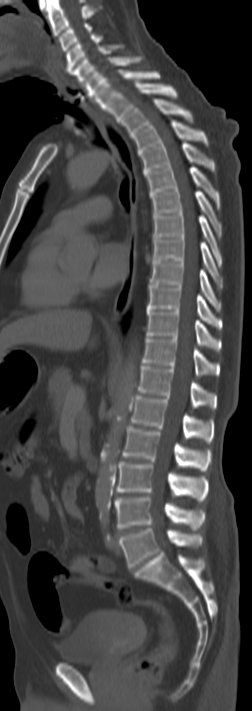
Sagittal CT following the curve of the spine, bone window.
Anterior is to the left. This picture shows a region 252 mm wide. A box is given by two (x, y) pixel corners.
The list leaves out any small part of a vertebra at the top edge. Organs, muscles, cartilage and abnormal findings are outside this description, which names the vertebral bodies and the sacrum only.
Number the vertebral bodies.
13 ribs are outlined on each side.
Numbering runs down from C1 and counts 12 vertebrae as thoracic, with or without ribs. That leaves six lumbar vertebrae above the sacrum. Such a spine can be numbered in other ways too.
Vertebral levels from the top down:
C2: (46, 0)-(67, 35) (cut by the top edge)
C3: (61, 30)-(75, 46)
C4: (67, 46)-(82, 64)
C5: (75, 62)-(91, 79)
C6: (86, 74)-(103, 91)
C7: (96, 85)-(113, 106)
T1: (109, 97)-(131, 118)
T2: (124, 111)-(146, 132)
T3: (136, 129)-(157, 149)
T4: (144, 147)-(168, 167)
T5: (147, 169)-(176, 191)
T6: (152, 192)-(180, 212)
T7: (155, 216)-(183, 236)
T8: (154, 240)-(184, 260)
T9: (152, 263)-(183, 284)
T10: (149, 286)-(180, 308)
T11: (148, 312)-(179, 335)
T12: (146, 339)-(176, 365)
L1: (140, 366)-(173, 395)
L2: (133, 396)-(167, 425)
L3: (124, 429)-(159, 458)
L4: (118, 462)-(151, 491)
L5: (115, 498)-(150, 527)
L6: (121, 530)-(157, 564)
Sacrum and coccyx: (135, 552)-(218, 701)